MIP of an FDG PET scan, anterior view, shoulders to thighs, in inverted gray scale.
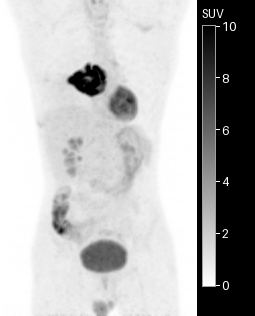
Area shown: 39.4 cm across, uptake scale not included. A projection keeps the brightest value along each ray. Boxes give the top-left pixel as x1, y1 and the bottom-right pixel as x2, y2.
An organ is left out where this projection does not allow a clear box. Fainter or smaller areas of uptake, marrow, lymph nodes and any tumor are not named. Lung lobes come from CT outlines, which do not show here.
| Structure | Location | Uptake |
|---|---|---|
| right thyroid lobe | x1=82 y1=0 x2=96 y2=26 | projected value about SUV 1.8 |
| heart | x1=85 y1=73 x2=137 y2=124 | peak above SUV 10, the top of the scale |
| stomach | x1=96 y1=123 x2=149 y2=200 | peak SUV 3.6 in this picture |
| right kidney | x1=56 y1=126 x2=92 y2=181 | peak SUV 4.8 in this picture |
| left kidney | x1=114 y1=135 x2=144 y2=183 | peak SUV 4.1 in this picture |
| urinary bladder | x1=80 y1=245 x2=127 y2=277 | peak SUV 6.8 in this picture |
There is a focus of increased uptake in the region below the hip bones, near the midline (peak SUV 4.9 in this picture), at x1=99 y1=306 x2=104 y2=313. Focal uptake in the lower neck, near the midline, at x1=90 y1=0 x2=96 y2=5: peak SUV 3.8 in this picture.
Further increased uptake at x1=51 y1=205 x2=72 y2=235 (peak SUV 9.6 in this picture) lies outside the named organs, though on this projection it may overlap them. There is also increased uptake at x1=80 y1=240 x2=126 y2=257 on this projection (peak SUV 6.6 in this picture).